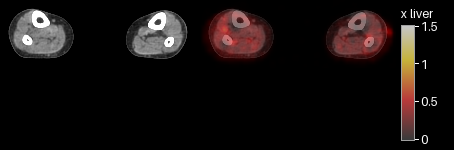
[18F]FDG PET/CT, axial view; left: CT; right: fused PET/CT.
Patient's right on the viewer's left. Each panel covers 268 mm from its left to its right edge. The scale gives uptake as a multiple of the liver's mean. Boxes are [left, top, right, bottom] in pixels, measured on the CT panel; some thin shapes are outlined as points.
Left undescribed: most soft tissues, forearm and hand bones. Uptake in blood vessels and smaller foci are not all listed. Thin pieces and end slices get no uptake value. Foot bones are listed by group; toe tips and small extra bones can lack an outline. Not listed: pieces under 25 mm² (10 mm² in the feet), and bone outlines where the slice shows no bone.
Lower legs.
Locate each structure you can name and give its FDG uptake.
Structures:
- Left fibula: [164, 37, 173, 46]
- Right fibula: [23, 35, 32, 44]
- Left tibia: [148, 12, 165, 29]; about 0.1 x liver
- Right tibia: [31, 10, 49, 27]; about 0.2 x liver